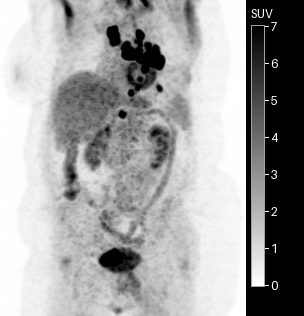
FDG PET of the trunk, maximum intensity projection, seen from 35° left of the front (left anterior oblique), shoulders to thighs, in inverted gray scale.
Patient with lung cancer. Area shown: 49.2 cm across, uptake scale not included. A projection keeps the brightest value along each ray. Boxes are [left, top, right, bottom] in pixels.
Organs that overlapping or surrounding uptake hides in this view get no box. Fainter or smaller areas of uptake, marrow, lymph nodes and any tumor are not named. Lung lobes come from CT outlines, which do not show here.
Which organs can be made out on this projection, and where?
Visible uptake, head to foot:
Heart: [93, 51, 159, 93]; peak over SUV 7, where the scale ends
Liver: [49, 70, 126, 160]; projected value about SUV 3.7
Spleen: [155, 89, 192, 130]; projected value about SUV 2.6
Right kidney: [81, 116, 115, 174]; peak over SUV 7, where the scale ends
Left kidney: [144, 120, 175, 174]; peak over SUV 7, where the scale ends
Urinary bladder: [97, 246, 142, 276]; peak over SUV 7, where the scale ends
An area of increased uptake lies in the chest, covering [106, 24, 164, 74]; peak over SUV 7, where the scale ends. Focal uptake in the chest, near the midline, at [127, 85, 140, 96]: peak over SUV 7, where the scale ends. Focal uptake in the left lung field, in or next to the left lower lobe, at [156, 84, 162, 92]: peak over SUV 7, where the scale ends. A focus of increased uptake lies at the level of the chest, 14 cm right of the midline, at [60, 0, 75, 25]; peak over SUV 7, where the scale ends. There is a focus of increased uptake in the lower chest or upper abdomen, left of the midline (peak over SUV 7, where the scale ends), at [136, 76, 143, 82]. Focal uptake over the left deep back muscles, at [138, 0, 153, 10]: peak over SUV 7, where the scale ends.
Further areas of uptake project over the abdomen or pelvis at [65, 162, 77, 184], [65, 189, 77, 199] and [117, 109, 128, 118]; highest among them: peak over SUV 7, where the scale ends.